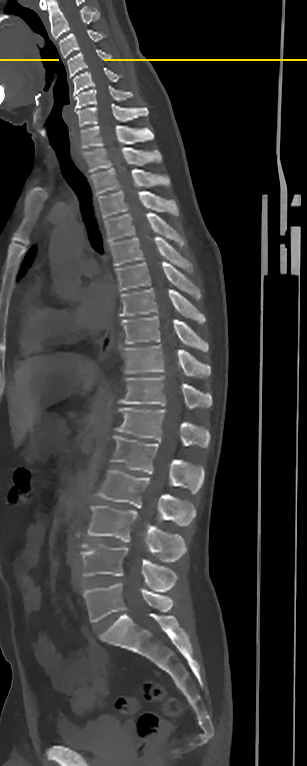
The yellow line on this side view shows where the following axial slice lies.
Level: C4.
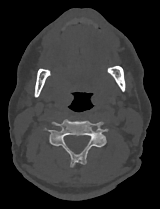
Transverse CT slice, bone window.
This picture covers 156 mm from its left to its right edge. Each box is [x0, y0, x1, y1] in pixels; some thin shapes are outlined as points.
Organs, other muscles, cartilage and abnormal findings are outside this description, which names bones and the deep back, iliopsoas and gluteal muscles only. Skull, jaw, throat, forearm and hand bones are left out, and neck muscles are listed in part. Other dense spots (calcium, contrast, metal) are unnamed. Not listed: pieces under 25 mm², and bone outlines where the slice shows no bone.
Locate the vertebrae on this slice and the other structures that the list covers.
[{"structure": "C4 vertebra", "location": "[45, 119, 107, 163]"}]